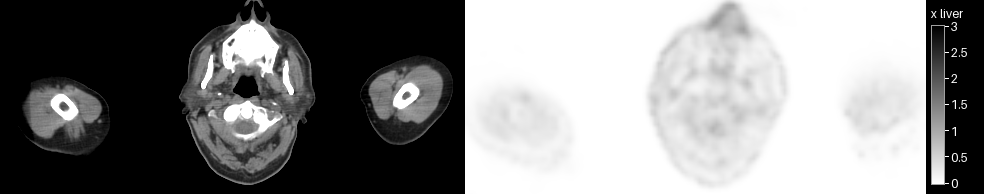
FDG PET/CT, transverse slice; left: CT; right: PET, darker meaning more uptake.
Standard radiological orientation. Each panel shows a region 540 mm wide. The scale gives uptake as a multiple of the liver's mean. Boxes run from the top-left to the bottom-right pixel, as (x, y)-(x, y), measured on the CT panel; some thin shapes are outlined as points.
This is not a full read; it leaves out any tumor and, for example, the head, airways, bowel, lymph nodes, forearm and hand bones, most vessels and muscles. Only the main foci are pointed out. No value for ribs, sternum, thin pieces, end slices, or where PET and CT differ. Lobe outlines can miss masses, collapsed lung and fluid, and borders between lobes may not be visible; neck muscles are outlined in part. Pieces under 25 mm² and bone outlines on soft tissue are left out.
Level of the upper cervical spine.
Anatomy and uptake:
Left humerus: (394, 83)-(418, 108); mean uptake 0.4 times the liver's
Right humerus: (51, 94)-(76, 119); mean uptake 0.3 times the liver's
Cervical vertebrae (parts of two levels): outline (247, 101) (254, 106) (274, 110) (281, 117) (262, 131) (259, 131) (261, 125) (255, 121) (252, 107) (242, 106) (233, 120) (224, 118) (228, 107) and (242, 107)-(251, 117) and (209, 111)-(213, 116) and (238, 133)-(255, 138)